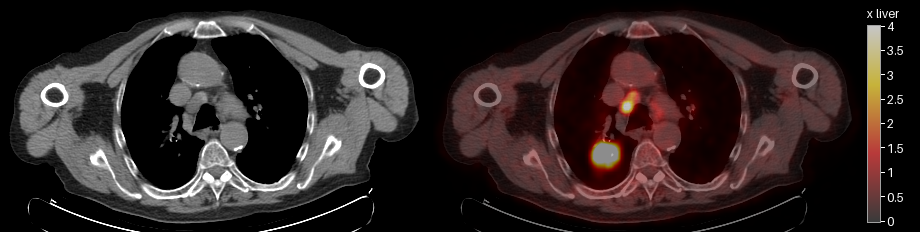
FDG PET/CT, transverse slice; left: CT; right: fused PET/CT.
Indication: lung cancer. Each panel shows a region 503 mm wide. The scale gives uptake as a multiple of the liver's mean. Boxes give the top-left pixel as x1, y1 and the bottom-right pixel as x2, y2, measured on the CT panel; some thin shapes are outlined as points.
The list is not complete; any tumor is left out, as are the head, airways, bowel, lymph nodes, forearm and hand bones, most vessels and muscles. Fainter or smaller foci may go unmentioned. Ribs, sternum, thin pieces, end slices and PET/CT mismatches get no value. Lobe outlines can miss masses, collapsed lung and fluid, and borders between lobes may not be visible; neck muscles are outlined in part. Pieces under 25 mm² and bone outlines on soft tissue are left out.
Thoracic level.
Left lower lobe x1=237 y1=137 x2=291 y2=183: mean uptake 0.3 times the liver's. Right lower lobe: outline 195,163 194,171 188,180 181,185 171,187 170,189 159,187 180,177. Left upper lobe x1=213 y1=35 x2=307 y2=160: mean uptake 0.2 times the liver's. Right upper lobe x1=122 y1=36 x2=203 y2=186: mean uptake 0.3 times the liver's. Aorta x1=178 y1=53 x2=221 y2=85 and x1=221 y1=122 x2=248 y2=149: mean uptake 0.6 times the liver's. Left deep back muscles x1=222 y1=187 x2=247 y2=202: mean uptake 0.5 times the liver's. The right deep back muscles are at x1=189 y1=188 x2=213 y2=205, mean uptake 0.5 times the liver's. The left humerus is at x1=359 y1=63 x2=384 y2=87, mean uptake 0.2 times the liver's. Right humerus x1=41 y1=83 x2=67 y2=106: mean uptake 0.3 times the liver's. The left scapula is at outline 330,135 339,140 339,147 333,153 325,154 314,166 313,173 308,183 304,187 299,187 298,184 303,183 308,178 313,165 323,151. The right scapula is at outline 99,149 102,150 120,185 131,193 140,193 139,197 131,196 122,190 106,166 92,162 91,155. The sternum is at x1=195 y1=21 x2=224 y2=37. Vertebrae (parts of two levels) x1=201 y1=141 x2=230 y2=168 and outline 227,171 232,178 237,179 245,185 247,190 241,190 228,180 221,180 221,176 and x1=203 y1=173 x2=213 y2=180 and x1=205 y1=180 x2=224 y2=198 and x1=190 y1=182 x2=203 y2=195: mean uptake 0.7 times the liver's. Right ribs: x1=117 y1=86 x2=123 y2=111 and x1=116 y1=129 x2=125 y2=147 and x1=125 y1=158 x2=136 y2=176 and outline 199,168 201,169 199,179 184,195 157,198 144,189 149,190 149,187 153,187 169,191 182,187 195,177. The left ribs are at x1=303 y1=77 x2=312 y2=98 and x1=307 y1=113 x2=313 y2=132 and x1=297 y1=145 x2=307 y2=160 and outline 232,164 250,181 249,184 253,188 256,187 256,183 272,184 289,174 293,177 282,188 257,190 250,188 232,172.
There is a focus of increased uptake in the right lung field, in or next to the right upper lobe (peak above 4 times the liver's mean, the top of the scale), at x1=156 y1=139 x2=188 y2=170. A focus of increased uptake lies in the chest, right of the midline, at x1=187 y1=89 x2=204 y2=114; peak above 4 times the liver's mean, the top of the scale.